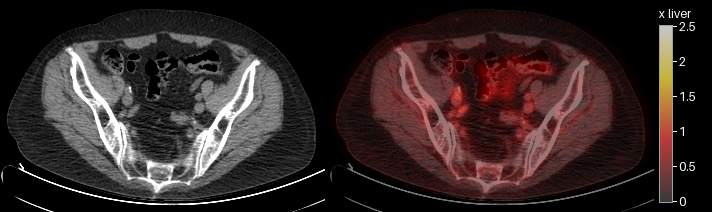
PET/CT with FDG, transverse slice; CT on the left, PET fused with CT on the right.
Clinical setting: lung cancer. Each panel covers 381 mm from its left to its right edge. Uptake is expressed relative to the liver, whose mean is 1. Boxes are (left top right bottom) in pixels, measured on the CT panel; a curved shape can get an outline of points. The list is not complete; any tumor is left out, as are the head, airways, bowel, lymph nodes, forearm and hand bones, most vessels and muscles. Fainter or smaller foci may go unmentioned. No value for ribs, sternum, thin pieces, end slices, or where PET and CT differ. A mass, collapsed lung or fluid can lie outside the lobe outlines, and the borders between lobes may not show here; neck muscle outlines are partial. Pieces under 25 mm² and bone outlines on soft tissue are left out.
The slice passes through the pelvis.
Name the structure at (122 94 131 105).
Right iliac vein.
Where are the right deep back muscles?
At (139 181 150 187).
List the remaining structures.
Left gluteus minimus: outline 259,69 268,74 262,100 250,114 235,121 254,96 254,79; mean uptake 0.3 times the liver's
Left iliac vein: (194 102 203 113)
Right iliopsoas: (82 55 123 103); mean uptake 0.3 times the liver's
Sacrum: outline 121,125 128,134 133,152 133,167 145,175 149,161 170,165 171,177 175,180 185,171 184,161 191,153 197,136 205,132 197,161 198,175 189,184 172,182 163,185 158,191 144,179 128,179 120,166 124,145; mean uptake 0.4 times the liver's
Right gluteus medius: outline 51,64 55,64 58,69 63,95 96,129 97,142 93,142 70,124 48,115 43,92 45,72; mean uptake 0.3 times the liver's
Left ilium: outline 254,60 259,63 254,71 252,98 232,120 217,156 199,175 206,132 219,112 237,93 245,72; mean uptake 0.4 times the liver's
Left iliac artery: (195 94 200 99)
Left gluteus maximus: outline 258,138 265,140 255,151 217,178 201,182 231,152; mean uptake 0.2 times the liver's
Left gluteus medius: outline 269,77 277,81 280,91 280,116 277,124 227,148 237,127 264,104; mean uptake 0.3 times the liver's
Right ilium: outline 68,48 79,58 90,85 107,104 118,124 122,144 118,161 105,146 92,109 74,89; mean uptake 0.4 times the liver's
Right iliac artery: (125 86 130 93)
Left iliopsoas: outline 244,60 248,60 249,65 234,95 220,111 214,113 200,97 201,86 205,82 211,82 219,88; mean uptake 0.3 times the liver's
Right gluteus maximus: outline 58,125 68,127 113,163 123,181 113,179 87,161 66,141 58,131; mean uptake 0.3 times the liver's
Right gluteus minimus: outline 64,57 67,58 71,84 88,106 89,113 72,101 63,88 60,61